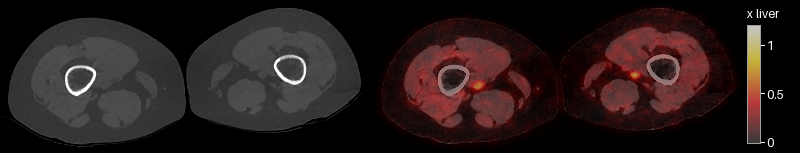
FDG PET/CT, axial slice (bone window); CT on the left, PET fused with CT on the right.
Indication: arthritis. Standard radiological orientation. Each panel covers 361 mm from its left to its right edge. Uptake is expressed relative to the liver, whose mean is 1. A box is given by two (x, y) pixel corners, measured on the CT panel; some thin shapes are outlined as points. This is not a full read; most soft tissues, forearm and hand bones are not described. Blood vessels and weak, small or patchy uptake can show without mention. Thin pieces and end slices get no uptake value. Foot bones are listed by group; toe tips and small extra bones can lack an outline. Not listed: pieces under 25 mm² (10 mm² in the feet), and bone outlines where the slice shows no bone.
Thighs.
Outlined structures:
Left femur: (273, 54)-(306, 85); about 0.1 x liver
Right femur: (64, 64)-(96, 96); about 0.1 x liver